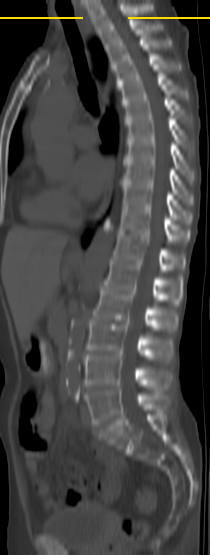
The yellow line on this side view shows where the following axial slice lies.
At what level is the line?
The line crosses the T1 vertebral body.
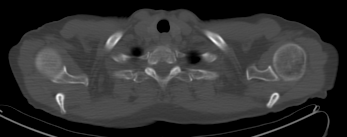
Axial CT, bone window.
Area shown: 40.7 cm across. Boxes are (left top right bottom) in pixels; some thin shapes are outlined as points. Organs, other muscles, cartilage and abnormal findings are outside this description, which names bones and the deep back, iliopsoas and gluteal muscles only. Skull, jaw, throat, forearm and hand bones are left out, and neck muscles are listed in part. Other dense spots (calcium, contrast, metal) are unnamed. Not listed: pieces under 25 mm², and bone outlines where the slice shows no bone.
Anatomy:
- T1 vertebra: (148 48 175 64) and (145 70 176 88)
- Part of T2: (171 67 191 82) and (134 72 146 82) and (146 68 154 71)
- Left clavicle: (205 31 226 50)
- Right clavicle: (105 33 121 51)
- Left humerus: (272 43 305 81)
- Right humerus: (35 48 63 78)
- Left scapula: (247 65 279 81) and (267 92 280 106)
- Right scapula: (50 66 87 85) and (55 92 65 112)
- Left deep back muscles: (168 81 190 101)
- Right deep back muscles: (135 80 157 101)
- Right ribs: (113 54 129 62) and (116 71 133 78)
- Left ribs: (201 53 215 61) and (190 70 216 78)